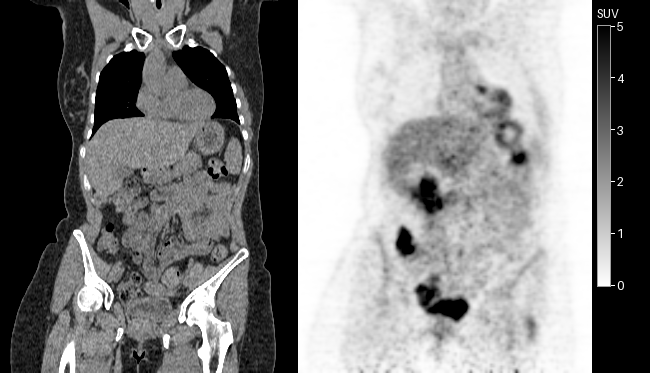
[18F]FDG PET/CT, coronal slice; CT on the left, PET in inverted gray scale on the right.
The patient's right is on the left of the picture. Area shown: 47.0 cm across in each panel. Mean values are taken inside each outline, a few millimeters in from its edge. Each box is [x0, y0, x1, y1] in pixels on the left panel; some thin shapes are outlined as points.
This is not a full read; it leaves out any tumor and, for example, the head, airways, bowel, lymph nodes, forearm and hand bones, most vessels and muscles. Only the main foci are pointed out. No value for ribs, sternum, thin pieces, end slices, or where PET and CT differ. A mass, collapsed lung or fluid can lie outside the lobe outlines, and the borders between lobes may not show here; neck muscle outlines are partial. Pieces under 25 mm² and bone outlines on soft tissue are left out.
The plane lies in the middle of the trunk.
Structures:
Bladder: [125, 298, 170, 318]; peak above the display maximum of SUV 5
Gallbladder: [114, 167, 133, 177]; mean SUV 1.7
Liver: [85, 116, 200, 200]; mean SUV 2.3
Lower lobe of the left lung: [226, 112, 239, 123]
Lower lobe of the right lung: [93, 122, 100, 132]
Middle lobe of the right lung: [95, 90, 143, 123]; mean SUV 0.5
Upper lobe of the left lung: [172, 47, 235, 115]; mean SUV 0.5
Upper lobe of the right lung: [96, 51, 143, 95]; mean SUV 0.5
Pancreas: [172, 154, 200, 175]; mean SUV 1.6
Spleen: [224, 139, 241, 173]; mean SUV 1.6
Stomach with its contents: [195, 120, 223, 155] and [144, 171, 172, 183]; mean SUV 2.5; within 1 cm of its outline or inside it: peak above the display maximum of SUV 5
Right lobe of the thyroid: [157, 13, 158, 21]
Heart muscle: outline 181,88 200,88 212,97 214,111 207,119 191,121 190,119 182,119 177,115 171,103 179,105 181,110 189,116 202,116 210,108 207,97 202,93 191,91 186,95 179,95 178,92; mean SUV 2.7
Right atrium: [135, 86, 167, 117]; mean SUV 1.4
Left ventricle: [172, 92, 209, 115]; mean SUV 2.4
Right ventricle: [163, 103, 178, 117]
Aorta: [142, 52, 171, 96]; mean SUV 1.4
Left iliac artery: [189, 259, 192, 265]
Right iliac artery: [119, 268, 122, 271]
Left external iliac vein: [182, 274, 186, 286]
Right iliac or femoral vein: [113, 270, 120, 282]
Pulmonary trunk: [167, 67, 184, 87]; mean SUV 1.3
Left gluteus medius: [229, 261, 247, 318]; mean SUV 0.9
Right gluteus medius: [53, 247, 73, 295]; mean SUV 0.7
Left gluteus minimus: [217, 270, 233, 316]; mean SUV 0.7
Right gluteus minimus: [71, 240, 81, 282]; mean SUV 0.7
Left iliopsoas muscle: [187, 257, 233, 288]; mean SUV 0.8
Right iliopsoas muscle: [90, 249, 113, 280] and [77, 319, 84, 331]; mean SUV 1.0
Left iliac bone and acetabulum: outline 242,247 247,249 247,256 231,267 221,279 212,296 214,305 208,306 202,303 192,306 187,305 184,309 184,318 188,319 189,323 184,320 179,321 178,317 182,302 188,294 222,270; mean SUV 1.4
Left ischiopubic ramus: [162, 334, 169, 348]
Right iliac bone and acetabulum: outline 74,229 78,229 83,236 95,275 102,279 111,291 112,299 108,308 105,306 103,294 100,295 94,288 88,288 85,284 82,251 79,242 74,237; mean SUV 1.4
Right ischiopubic ramus: [116, 328, 122, 340]
Left clavicle: [166, 24, 184, 46]; mean SUV 1.4
Right clavicle: [132, 28, 150, 50]; mean SUV 1.3
Left femur: [188, 302, 231, 372]; mean SUV 1.1
Right femur: [77, 287, 101, 312] and [59, 341, 74, 372]; mean SUV 1.0
Right ribs: [124, 43, 130, 51] and [107, 56, 111, 63] and [95, 73, 99, 81] and [91, 94, 94, 102] and [91, 114, 92, 121] and [87, 129, 90, 138] and [81, 148, 84, 156] and [84, 174, 89, 188]
Left ribs: [189, 39, 195, 46] and [210, 51, 216, 55] and [226, 67, 228, 74] and [231, 84, 235, 93] and [236, 99, 239, 106] and [239, 114, 242, 123] and [243, 131, 247, 138] and [243, 156, 248, 171]
There is increased uptake outside the named organs at [98, 227, 116, 256] (peak above the display maximum of SUV 5). Uptake is also increased at [114, 178, 144, 213], [118, 285, 138, 306] and [215, 154, 227, 164] (highest among them: peak above the display maximum of SUV 5).